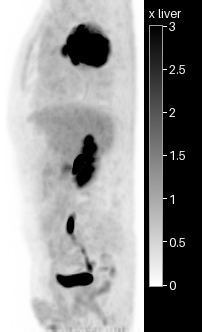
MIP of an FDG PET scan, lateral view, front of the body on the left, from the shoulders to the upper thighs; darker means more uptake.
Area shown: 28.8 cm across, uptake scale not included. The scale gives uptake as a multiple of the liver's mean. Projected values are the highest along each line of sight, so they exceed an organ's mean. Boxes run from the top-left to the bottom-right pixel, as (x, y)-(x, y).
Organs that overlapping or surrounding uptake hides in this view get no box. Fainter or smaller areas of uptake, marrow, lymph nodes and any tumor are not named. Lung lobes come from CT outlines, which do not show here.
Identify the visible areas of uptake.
[{"structure": "liver", "location": "(26, 100)-(117, 180)", "uptake": "projected value about 1.1 x the liver's mean"}, {"structure": "urinary bladder", "location": "(53, 271)-(94, 287)", "uptake": "peak over 3 x liver, where the scale ends"}, {"structure": "kidney region", "location": "(66, 126)-(104, 192)", "uptake": "peak over 3 x liver, where the scale ends"}]
An area of increased uptake lies at the level of the chest, covering (59, 21)-(111, 67); peak over 3 x liver, where the scale ends.
Further increased uptake at (65, 214)-(74, 235) and (84, 259)-(92, 272) (brightest of these: peak over 3 x liver, where the scale ends) lies outside the named organs, though on this projection it may overlap them.